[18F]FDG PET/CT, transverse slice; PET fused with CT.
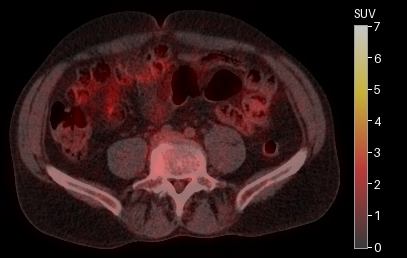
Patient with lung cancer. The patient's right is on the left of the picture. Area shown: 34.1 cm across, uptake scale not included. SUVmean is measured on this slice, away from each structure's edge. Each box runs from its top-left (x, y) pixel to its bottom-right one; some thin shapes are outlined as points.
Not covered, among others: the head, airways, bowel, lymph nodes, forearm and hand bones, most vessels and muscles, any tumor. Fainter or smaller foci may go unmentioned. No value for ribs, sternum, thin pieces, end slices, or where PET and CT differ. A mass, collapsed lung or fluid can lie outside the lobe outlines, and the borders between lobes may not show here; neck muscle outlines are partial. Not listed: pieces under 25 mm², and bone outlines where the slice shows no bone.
Lower abdomen, at the iliac crests.
[{"structure": "left common iliac artery", "location": "(184, 126) to (195, 136)"}, {"structure": "right common iliac artery", "location": "(161, 125) to (172, 135)"}, {"structure": "left common iliac vein", "location": "(165, 132) to (181, 139)"}, {"structure": "right common iliac vein", "location": "(150, 132) to (163, 145)"}, {"structure": "left deep back muscles", "location": "(187, 199) to (231, 232)", "uptake": "SUVmean about 0.6"}, {"structure": "right deep back muscles", "location": "(125, 199) to (175, 235)", "uptake": "SUVmean about 0.6"}, {"structure": "left gluteus medius", "location": "(255, 188) to (280, 201)"}, {"structure": "right gluteus medius", "location": "(68, 191) to (101, 207)"}, {"structure": "left psoas", "location": "(205, 126) to (243, 170)", "uptake": "SUVmean about 0.7"}, {"structure": "right psoas", "location": "(108, 139) to (146, 176)", "uptake": "SUVmean about 0.6"}, {"structure": "left ilium", "location": "outline (301, 148) (306, 148) (306, 158) (294, 173) (265, 185) (241, 210) (236, 208) (236, 197) (244, 186) (288, 162)", "uptake": "SUVmean about 0.9"}, {"structure": "right ilium", "location": "outline (45, 165) (54, 166) (79, 182) (111, 194) (120, 202) (120, 213) (116, 215) (92, 196) (59, 184) (48, 175)", "uptake": "SUVmean about 1.0"}, {"structure": "vertebra", "location": "(133, 143) to (224, 215)", "uptake": "SUVmean about 1.4"}]